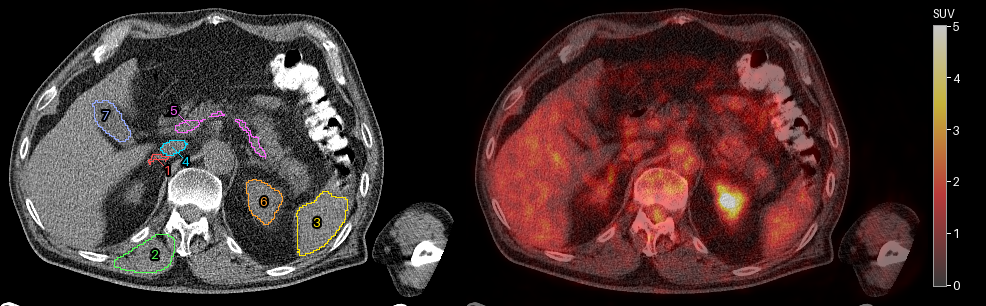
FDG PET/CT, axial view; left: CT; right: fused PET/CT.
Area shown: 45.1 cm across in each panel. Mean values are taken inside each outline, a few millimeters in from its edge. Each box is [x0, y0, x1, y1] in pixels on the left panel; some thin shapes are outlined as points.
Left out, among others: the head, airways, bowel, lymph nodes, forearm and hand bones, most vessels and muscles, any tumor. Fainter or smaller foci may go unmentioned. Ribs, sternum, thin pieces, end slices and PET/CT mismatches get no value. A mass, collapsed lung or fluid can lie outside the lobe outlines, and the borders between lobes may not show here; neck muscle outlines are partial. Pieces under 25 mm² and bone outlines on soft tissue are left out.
The slice passes through the abdomen.
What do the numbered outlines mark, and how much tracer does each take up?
1: right adrenal gland
2: right deep back muscles, SUVmean 0.7
3: spleen, SUVmean 1.7
4: inferior vena cava, SUVmean 1.6
5: portal and splenic vein
6: left kidney, SUVmean 4.2
7: gallbladder, SUVmean 1.2
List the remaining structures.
Left adrenal gland: [246, 148, 265, 167]
Right kidney: [123, 180, 144, 202]
Liver: [26, 59, 150, 247]; SUVmean 1.6
Pancreas: outline 245,110 251,114 265,114 278,134 279,146 287,150 288,156 304,163 308,176 308,186 304,190 294,189 288,179 269,164 257,130 245,121 and [180, 102, 219, 122]; SUVmean 1.2
Aorta: [203, 140, 234, 173]; SUVmean 2.0
Left deep back muscles: [192, 239, 253, 279]; SUVmean 0.7
Left humerus: [411, 240, 442, 266]; SUVmean 0.4
Vertebrae (parts of two levels): [169, 168, 221, 209] and [165, 210, 179, 233] and [172, 217, 202, 255] and [200, 217, 210, 239]; SUVmean 2.0
Right ribs: [37, 87, 56, 107] and [20, 137, 27, 158] and [26, 199, 42, 227] and [131, 228, 147, 241] and [78, 251, 107, 259]
Left ribs: [362, 123, 371, 146] and [360, 173, 368, 193] and [332, 223, 350, 249] and [227, 237, 241, 252] and [268, 267, 295, 275]
On PET there is increased uptake at [254, 192, 272, 211], in or next to the left kidney (peak above SUV 5, the top of the scale).